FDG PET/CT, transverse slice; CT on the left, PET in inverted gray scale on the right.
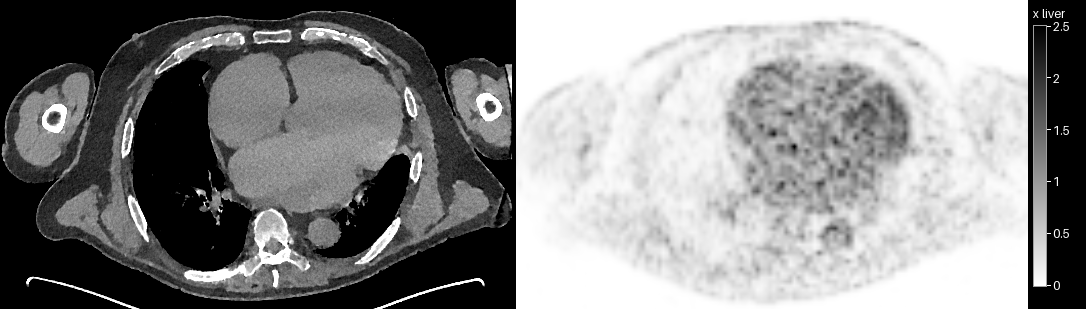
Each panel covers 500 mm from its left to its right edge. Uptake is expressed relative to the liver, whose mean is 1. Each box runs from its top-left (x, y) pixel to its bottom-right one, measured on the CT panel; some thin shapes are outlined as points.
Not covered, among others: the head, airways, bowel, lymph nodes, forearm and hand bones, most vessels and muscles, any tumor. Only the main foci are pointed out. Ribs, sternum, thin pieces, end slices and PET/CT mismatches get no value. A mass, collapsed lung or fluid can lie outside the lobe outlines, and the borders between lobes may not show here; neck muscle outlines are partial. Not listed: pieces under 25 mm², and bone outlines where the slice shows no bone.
Chest.
Left lower lobe, (318, 155) to (410, 257), mean uptake 0.3 times the liver's. The right lower lobe is at (133, 149) to (251, 270), mean uptake 0.2 times the liver's. Right middle lobe, (133, 62) to (215, 161), mean uptake 0.2 times the liver's. Myocardium outline (358, 81) (387, 84) (397, 96) (400, 107) (400, 131) (393, 154) (384, 165) (364, 172) (355, 172) (354, 169) (371, 158) (386, 137) (388, 107) (385, 100) (376, 92) (369, 92) (357, 97) (339, 114) (320, 109) (321, 103): mean uptake 0.9 times the liver's. The left atrium is at (234, 136) to (351, 206), mean uptake 1.0 times the liver's. The right atrium is at (211, 61) to (290, 145), mean uptake 1.0 times the liver's. The left ventricle is at (308, 93) to (387, 169), mean uptake 1.2 times the liver's. Right ventricle (289, 52) to (379, 103): mean uptake 0.8 times the liver's. Aorta, (308, 218) to (340, 247) and (293, 106) to (307, 124), mean uptake 1.0 times the liver's. Left deep back muscles, (280, 264) to (327, 285), mean uptake 0.3 times the liver's. Right deep back muscles (232, 267) to (271, 288): mean uptake 0.2 times the liver's. Left humerus, (477, 92) to (501, 121), mean uptake 0.2 times the liver's. The right humerus is at (41, 103) to (66, 131), mean uptake 0.2 times the liver's. Sternum at (253, 30) to (291, 43). The vertebrae (parts of two levels) are at (243, 209) to (308, 276) and (272, 269) to (277, 286), mean uptake 0.6 times the liver's. The right ribs are at (154, 49) to (180, 74) and (121, 120) to (133, 159) and outline (129, 198) (133, 198) (139, 206) (146, 223) (146, 236) (150, 242) (144, 239) (132, 217) and (186, 266) to (241, 282). The left ribs are at (354, 38) to (387, 63) and (405, 90) to (416, 119) and (409, 155) to (420, 183) and outline (395, 220) (397, 220) (396, 231) (384, 248) (368, 262) (354, 263) (365, 256).